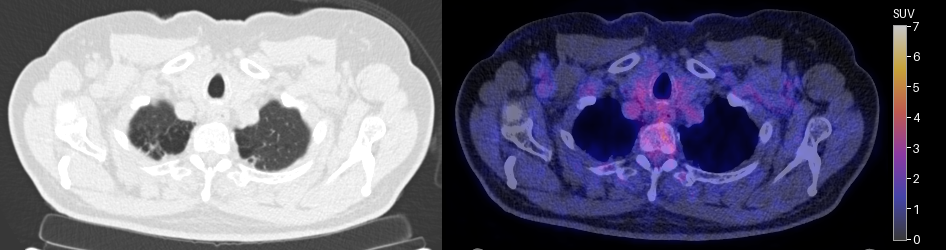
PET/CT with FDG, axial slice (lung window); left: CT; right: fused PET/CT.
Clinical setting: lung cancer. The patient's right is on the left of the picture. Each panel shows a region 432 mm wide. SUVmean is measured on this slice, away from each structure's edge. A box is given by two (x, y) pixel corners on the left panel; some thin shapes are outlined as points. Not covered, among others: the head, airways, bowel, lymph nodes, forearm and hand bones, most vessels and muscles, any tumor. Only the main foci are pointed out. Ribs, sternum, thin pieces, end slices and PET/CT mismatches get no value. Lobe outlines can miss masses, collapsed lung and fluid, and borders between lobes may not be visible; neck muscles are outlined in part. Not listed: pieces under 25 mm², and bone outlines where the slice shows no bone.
The slice passes through the thoracic inlet.
Outlined structures:
- Left upper lobe: (235, 101)-(310, 171); SUVmean 0.6
- Right upper lobe: (128, 101)-(194, 160); SUVmean 0.6
- Left thyroid lobe: (232, 82)-(248, 104)
- Right thyroid lobe: (190, 72)-(212, 105); SUVmean 2.4
- Left deep back muscles: (212, 175)-(245, 200); SUVmean 1.2
- Right deep back muscles: (171, 172)-(202, 198); SUVmean 1.2
- Left clavicle: (241, 59)-(268, 78); SUVmean 1.1
- Right clavicle: (162, 53)-(193, 74); SUVmean 1.0
- Right humerus: (55, 103)-(81, 124)
- Left scapula: outline (369, 117) (379, 118) (385, 130) (370, 146) (374, 169) (370, 192) (364, 195) (362, 188) (366, 173) (359, 162) (331, 178) (346, 161) (363, 120); SUVmean 1.0
- Right scapula: outline (80, 115) (86, 121) (86, 137) (103, 149) (105, 155) (98, 159) (80, 151) (74, 153) (66, 169) (70, 181) (66, 188) (61, 183) (58, 165) (71, 150) (57, 135) (55, 125) (68, 125); SUVmean 0.7
- Vertebrae (parts of two levels): (194, 122)-(228, 152) and (192, 155)-(202, 164) and (191, 158)-(202, 169) and (217, 159)-(230, 168) and (172, 167)-(190, 178) and (202, 169)-(213, 200) and (228, 172)-(245, 185); SUVmean 2.6
- Right ribs: (131, 98)-(148, 109) and (115, 130)-(127, 148) and (145, 162)-(174, 174)
- Left ribs: (282, 95)-(304, 111) and (312, 122)-(325, 143) and outline (308, 162) (311, 162) (310, 166) (301, 174) (276, 183) (253, 179) (247, 181) (240, 167) (257, 172) (284, 173) (299, 169)